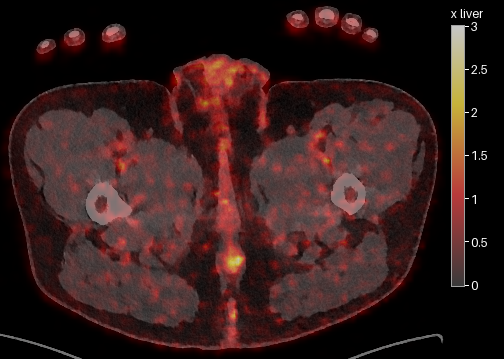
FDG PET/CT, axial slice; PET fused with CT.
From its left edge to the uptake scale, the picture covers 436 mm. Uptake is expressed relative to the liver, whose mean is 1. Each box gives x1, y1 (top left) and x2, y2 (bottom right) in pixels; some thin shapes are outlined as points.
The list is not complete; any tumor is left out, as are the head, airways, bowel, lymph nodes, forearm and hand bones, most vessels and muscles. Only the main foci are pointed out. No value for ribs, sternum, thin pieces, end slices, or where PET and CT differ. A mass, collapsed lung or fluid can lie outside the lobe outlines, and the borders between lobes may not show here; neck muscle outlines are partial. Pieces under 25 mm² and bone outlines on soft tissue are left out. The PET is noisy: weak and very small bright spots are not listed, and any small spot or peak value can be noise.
Upper thighs.
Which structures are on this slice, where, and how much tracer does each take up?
[{"structure": "left gluteus maximus", "location": "x1=274 y1=234 x2=384 y2=316", "uptake": "mean uptake 0.2 times the liver's"}, {"structure": "right gluteus maximus", "location": "x1=66 y1=244 x2=196 y2=322", "uptake": "mean uptake 0.2 times the liver's"}, {"structure": "left femur", "location": "x1=331 y1=171 x2=366 y2=213", "uptake": "mean uptake 0.3 times the liver's"}, {"structure": "right femur", "location": "x1=86 y1=180 x2=129 y2=224", "uptake": "mean uptake 0.3 times the liver's"}]
There is a focus of increased uptake in the region below the hip bones, near the midline (peak uptake 2.8 times the liver's mean), at x1=229 y1=257 x2=241 y2=264.